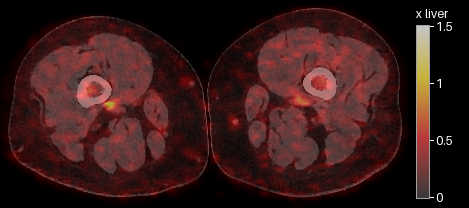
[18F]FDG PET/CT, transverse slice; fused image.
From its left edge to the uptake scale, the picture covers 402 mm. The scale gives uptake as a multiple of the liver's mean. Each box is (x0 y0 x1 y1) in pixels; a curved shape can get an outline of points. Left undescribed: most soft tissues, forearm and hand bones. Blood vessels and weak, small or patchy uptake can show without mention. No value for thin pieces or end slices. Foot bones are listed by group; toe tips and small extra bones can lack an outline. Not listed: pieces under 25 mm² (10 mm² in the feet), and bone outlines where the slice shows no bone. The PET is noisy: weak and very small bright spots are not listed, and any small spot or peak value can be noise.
Thigh level.
On this slice:
Left femur: (304 66 337 98); mean uptake 0.4 times the liver's
Right femur: (76 73 111 106); mean uptake 0.4 times the liver's